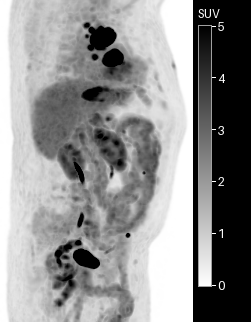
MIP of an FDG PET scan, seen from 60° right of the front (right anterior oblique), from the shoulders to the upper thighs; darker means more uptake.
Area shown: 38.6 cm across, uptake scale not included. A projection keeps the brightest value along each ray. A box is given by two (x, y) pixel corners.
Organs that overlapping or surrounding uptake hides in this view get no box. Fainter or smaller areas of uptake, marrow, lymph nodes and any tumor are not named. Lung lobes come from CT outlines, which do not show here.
From top to bottom:
Liver: (32, 78)-(132, 162); projected value about SUV 2.9
Left kidney: (91, 121)-(130, 173); peak over SUV 5, where the scale ends
Right kidney: (54, 141)-(88, 180); peak over SUV 5, where the scale ends
Urinary bladder: (71, 239)-(104, 273); peak over SUV 5, where the scale ends
Focal uptake over the left upper lobe, at (88, 25)-(115, 51): peak over SUV 5, where the scale ends. A focus of increased uptake lies over the left upper lobe, at (102, 48)-(123, 66); peak over SUV 5, where the scale ends. There is a focus of increased uptake in the left lung field, in or next to the left lower lobe (peak over SUV 5, where the scale ends), at (90, 52)-(99, 60). A focus of increased uptake lies in the chest, right of the midline, at (82, 21)-(90, 28); peak over SUV 5, where the scale ends.
Further areas of uptake project over the abdomen or pelvis at (54, 241)-(73, 267), (56, 272)-(74, 281), (76, 211)-(84, 228), (67, 279)-(74, 288) and (62, 291)-(69, 298); brightest of these: peak over SUV 5, where the scale ends.